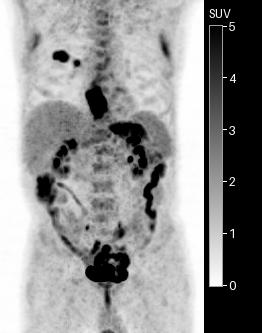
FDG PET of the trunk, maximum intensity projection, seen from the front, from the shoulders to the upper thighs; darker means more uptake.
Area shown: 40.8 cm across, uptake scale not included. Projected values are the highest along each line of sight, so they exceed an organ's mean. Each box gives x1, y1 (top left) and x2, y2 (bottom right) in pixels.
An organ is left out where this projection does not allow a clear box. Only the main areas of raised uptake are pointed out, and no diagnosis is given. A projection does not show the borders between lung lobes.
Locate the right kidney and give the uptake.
At x1=44 y1=131 x2=84 y2=182; peak over SUV 5, where the scale ends.
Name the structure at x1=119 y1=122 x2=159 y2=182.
Left kidney, peak over SUV 5, where the scale ends.
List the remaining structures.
Stomach: x1=77 y1=119 x2=155 y2=155; peak over SUV 5, where the scale ends
Liver: x1=24 y1=100 x2=117 y2=177; projected value about SUV 2.3
Urinary bladder: x1=84 y1=254 x2=130 y2=287; peak over SUV 5, where the scale ends
Spleen: x1=127 y1=110 x2=174 y2=162; projected value about SUV 2.4
Increased uptake in the chest, near the midline covers x1=84 y1=49 x2=111 y2=122 (peak over SUV 5, where the scale ends). A focus of increased uptake lies in the right lung field, in or next to the right upper lobe, at x1=52 y1=50 x2=70 y2=62; peak over SUV 5, where the scale ends. There is a focus of increased uptake in the right lung field, in or next to the right upper lobe (peak over SUV 5, where the scale ends), at x1=73 y1=60 x2=81 y2=68. A focus of increased uptake lies in the chest, left of the midline, at x1=159 y1=34 x2=169 y2=59; peak SUV 4.9 in this picture. Focal uptake in the chest, right of the midline, at x1=31 y1=34 x2=40 y2=50: peak SUV 3.7 in this picture.
Further areas of uptake project over the abdomen or pelvis at x1=143 y1=163 x2=165 y2=219, x1=36 y1=173 x2=55 y2=204, x1=93 y1=244 x2=128 y2=265, x1=104 y1=284 x2=110 y2=305, x1=117 y1=227 x2=124 y2=239 and x1=61 y1=235 x2=71 y2=246; highest among them: peak over SUV 5, where the scale ends.